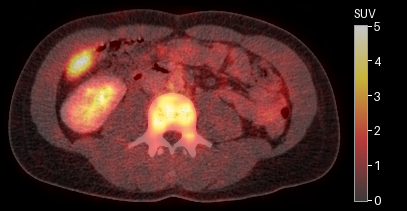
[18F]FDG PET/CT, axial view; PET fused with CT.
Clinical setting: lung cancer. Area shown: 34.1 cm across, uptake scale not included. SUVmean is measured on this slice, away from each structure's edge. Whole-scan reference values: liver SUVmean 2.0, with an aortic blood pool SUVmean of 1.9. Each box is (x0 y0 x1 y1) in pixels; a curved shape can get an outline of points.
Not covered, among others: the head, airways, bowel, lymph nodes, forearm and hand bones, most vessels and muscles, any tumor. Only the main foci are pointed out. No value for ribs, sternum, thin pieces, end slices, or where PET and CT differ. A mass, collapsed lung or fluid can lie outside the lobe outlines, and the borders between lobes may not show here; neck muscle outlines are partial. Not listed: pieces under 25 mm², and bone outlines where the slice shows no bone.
Abdomen.
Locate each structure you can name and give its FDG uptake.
[{"structure": "right kidney", "location": "(61 76 125 132)", "uptake": "SUVmean 2.5, above the liver"}, {"structure": "liver", "location": "(83 50 91 59)"}, {"structure": "aorta", "location": "(168 76 183 90)"}, {"structure": "inferior vena cava", "location": "(143 77 165 92)"}, {"structure": "left deep back muscles", "location": "(178 147 248 189)", "uptake": "SUVmean 0.7"}, {"structure": "right deep back muscles", "location": "(97 148 168 189)", "uptake": "SUVmean 0.8"}, {"structure": "left psoas", "location": "(197 93 240 138)", "uptake": "SUVmean 0.8"}, {"structure": "right psoas", "location": "(104 90 147 136)", "uptake": "SUVmean 0.8"}, {"structure": "vertebra", "location": "(129 93 211 155)", "uptake": "SUVmean 3.4"}]
Increased uptake in or close to the right kidney lies at (98 93 103 100); peak SUV 4.3 in this picture.
There is also increased uptake at (72 55 87 69) (peak above SUV 5, the top of the scale).